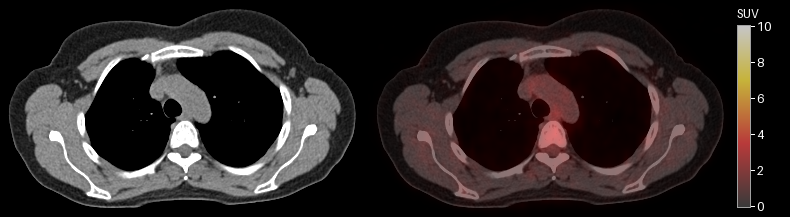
PET/CT with FDG, axial view; CT on the left, PET fused with CT on the right.
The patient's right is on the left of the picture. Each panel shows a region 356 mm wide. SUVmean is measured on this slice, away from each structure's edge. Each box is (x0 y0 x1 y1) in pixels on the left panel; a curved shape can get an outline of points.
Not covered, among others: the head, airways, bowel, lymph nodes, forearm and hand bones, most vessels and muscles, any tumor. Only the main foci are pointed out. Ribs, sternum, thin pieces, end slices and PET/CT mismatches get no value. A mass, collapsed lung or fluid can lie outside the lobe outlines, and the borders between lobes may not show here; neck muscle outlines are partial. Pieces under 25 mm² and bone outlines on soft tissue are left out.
The slice passes through the chest.
On this slice:
Left lower lobe: (201 132 272 166); SUVmean about 0.4
Left upper lobe: (178 52 282 138); SUVmean about 0.4
Right upper lobe: (86 59 172 169); SUVmean about 0.4
Aorta: (170 76 209 120); SUVmean about 1.4
Left deep back muscles: (190 162 217 182); SUVmean about 0.7
Right deep back muscles: (155 164 182 183); SUVmean about 0.9
Left scapula: outline 311,124 315,126 315,132 303,140 298,154 278,172 274,180 276,186 255,191 258,185 268,181 294,156 299,149 305,128
Right scapula: outline 51,131 61,135 69,161 97,187 107,191 109,197 87,193 90,189 88,181 67,161 62,145 50,139
Sternum: (151 45 201 61)
Vertebra: (170 121 197 146) and (169 153 200 171); SUVmean about 2.6
Right ribs: (95 59 118 92) and (78 113 85 135) and (84 142 98 163) and (124 160 160 175)
Left ribs: (232 49 260 71) and (280 87 289 112) and (276 122 288 149) and (229 166 259 174)